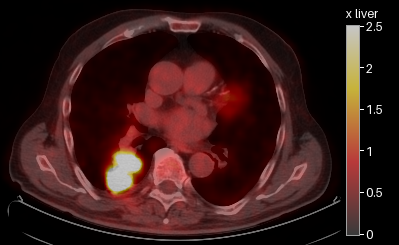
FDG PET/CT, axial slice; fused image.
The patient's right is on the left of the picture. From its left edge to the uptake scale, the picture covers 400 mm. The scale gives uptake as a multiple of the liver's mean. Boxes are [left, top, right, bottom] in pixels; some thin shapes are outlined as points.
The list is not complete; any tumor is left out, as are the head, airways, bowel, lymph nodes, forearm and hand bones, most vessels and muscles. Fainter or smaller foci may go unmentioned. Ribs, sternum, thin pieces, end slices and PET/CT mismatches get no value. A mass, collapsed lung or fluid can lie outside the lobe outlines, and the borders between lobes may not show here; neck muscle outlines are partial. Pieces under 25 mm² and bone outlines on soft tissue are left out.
The slice passes through the chest.
Anatomy and uptake:
Left lower lobe: [193, 145, 265, 205]; mean uptake 0.3 times the liver's
Right lower lobe: [74, 128, 164, 193] and [138, 126, 143, 129]; mean uptake 0.3 times the liver's
Right middle lobe: [70, 72, 145, 133]; mean uptake 0.3 times the liver's
Left upper lobe: [189, 34, 279, 162]; mean uptake 0.2 times the liver's
Right upper lobe: [78, 33, 175, 80]; mean uptake 0.1 times the liver's
Left atrium: [166, 111, 198, 137]
Aorta: [152, 61, 182, 93] and [189, 152, 214, 176]; mean uptake 0.6 times the liver's
Pulmonary artery: [184, 64, 212, 95]; mean uptake 0.7 times the liver's
Left deep back muscles: [170, 203, 198, 222]; mean uptake 0.3 times the liver's
Right deep back muscles: [131, 200, 162, 219]; mean uptake 0.5 times the liver's
Left scapula: outline 302,164 305,164 306,167 299,178 291,179 276,192 267,197 256,198 259,195 268,195 273,193 281,184 284,183 290,177 294,169
Right scapula: outline 38,155 44,156 47,159 57,177 63,183 74,188 83,188 85,192 63,184 51,171 41,169 37,161
Sternum: [169, 19, 200, 32]
Vertebra: [153, 151, 185, 188] and [149, 190, 190, 209]; mean uptake 0.8 times the liver's
Right ribs: [105, 34, 123, 46] and [69, 65, 81, 83] and [63, 98, 70, 115] and [64, 130, 73, 152] and [75, 167, 98, 199]
Left ribs: [239, 38, 268, 67] and [276, 87, 284, 110] and [276, 127, 284, 149] and [259, 164, 273, 187] and [186, 178, 192, 189] and [215, 199, 245, 214]
A focus of increased uptake lies in the chest, right of the midline, next to the right lower lobe, at [105, 150, 142, 194]; peak over 2.5 x liver, where the scale ends.